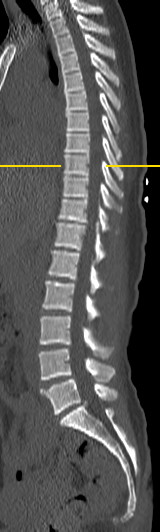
Sagittal CT along the spine; the yellow line, broken over the vertebra, marks the level of the next picture.
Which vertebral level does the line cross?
The slice is at T9.
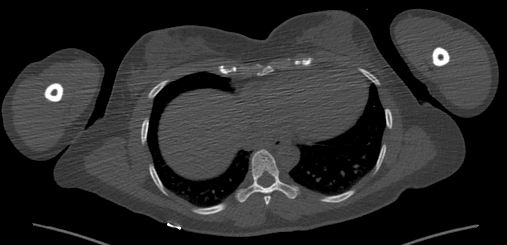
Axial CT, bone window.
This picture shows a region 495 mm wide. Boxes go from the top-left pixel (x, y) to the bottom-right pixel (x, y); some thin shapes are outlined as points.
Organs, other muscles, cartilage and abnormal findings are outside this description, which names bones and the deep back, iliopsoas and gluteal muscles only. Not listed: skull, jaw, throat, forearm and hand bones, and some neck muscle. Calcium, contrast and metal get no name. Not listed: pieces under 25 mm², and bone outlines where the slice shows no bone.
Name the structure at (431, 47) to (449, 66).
Left humerus.
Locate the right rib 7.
At (141, 118) to (148, 142).
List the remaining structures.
Left rib 7: (385, 109) to (391, 128)
Right humerus: (44, 83) to (63, 101)
Right rib 8: (149, 164) to (166, 194)
Part of T8: (264, 195) to (270, 203)
Sternum: (253, 63) to (276, 74)
Left paraspinal muscles: (271, 194) to (316, 214)
Right paraspinal muscles: (228, 195) to (263, 220)
Left rib 9: (321, 191) to (354, 202) and (290, 186) to (298, 194)
Right rib 9: (192, 204) to (223, 214) and (236, 189) to (244, 200)
Left rib 8: (374, 144) to (385, 173)
T9: outline (261, 149) (273, 157) (277, 179) (293, 188) (296, 196) (289, 197) (280, 190) (270, 193) (254, 191) (242, 202) (238, 200) (238, 194) (254, 183) (252, 157)
Left rib 6: (358, 67) to (379, 83)
Right rib 6: (149, 80) to (168, 97)